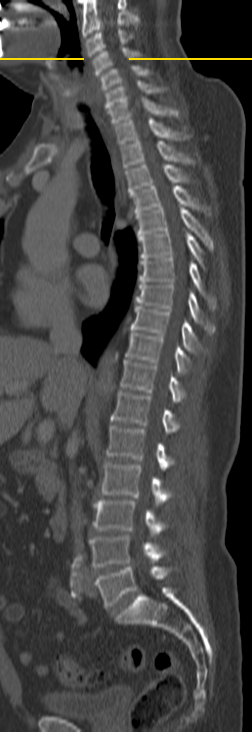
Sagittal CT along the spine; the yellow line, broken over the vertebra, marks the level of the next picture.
The line crosses the C4 vertebral body.
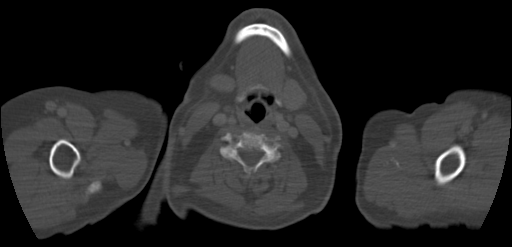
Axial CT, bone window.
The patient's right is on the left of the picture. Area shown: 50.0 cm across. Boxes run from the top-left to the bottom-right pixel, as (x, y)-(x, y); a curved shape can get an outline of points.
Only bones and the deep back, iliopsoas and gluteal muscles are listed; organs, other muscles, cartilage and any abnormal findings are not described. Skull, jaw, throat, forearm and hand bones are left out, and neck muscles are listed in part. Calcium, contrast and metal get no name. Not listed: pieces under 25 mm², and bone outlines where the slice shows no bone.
On this slice:
C4: (220, 133)-(279, 177) and (221, 133)-(231, 143)
Left humerus: (434, 145)-(465, 185)
Right humerus: (49, 138)-(80, 179)
Right scapula: (86, 182)-(100, 193)